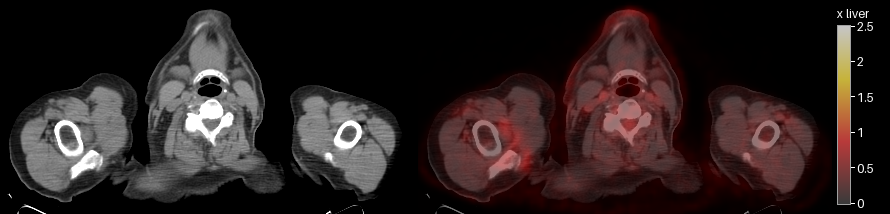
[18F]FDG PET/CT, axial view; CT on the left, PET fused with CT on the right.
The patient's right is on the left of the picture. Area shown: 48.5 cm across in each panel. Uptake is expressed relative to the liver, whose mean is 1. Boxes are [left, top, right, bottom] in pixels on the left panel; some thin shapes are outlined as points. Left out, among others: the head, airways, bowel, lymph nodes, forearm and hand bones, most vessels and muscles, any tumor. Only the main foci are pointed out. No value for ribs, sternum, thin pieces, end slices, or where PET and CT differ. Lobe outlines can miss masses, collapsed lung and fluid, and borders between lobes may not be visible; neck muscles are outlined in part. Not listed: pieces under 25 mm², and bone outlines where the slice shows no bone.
Level of the middle cervical spine.
Left paraspinal muscles (part) at [219, 145, 222, 150]. The right paraspinal muscles (part) are at [180, 145, 195, 158]. Left humerus, [334, 121, 361, 148], about 0.3 x liver. Right humerus, [55, 120, 83, 156], about 0.3 x liver. The right scapula is at [72, 151, 97, 176], about 0.6 x liver. The cervical vertebrae (parts of two levels) are at [202, 99, 220, 113] and outline 201,107 210,114 221,108 222,110 218,117 200,119 203,127 210,132 220,124 225,115 232,115 230,124 221,127 215,134 214,144 205,138 200,129 189,129 186,125 188,114 198,116.